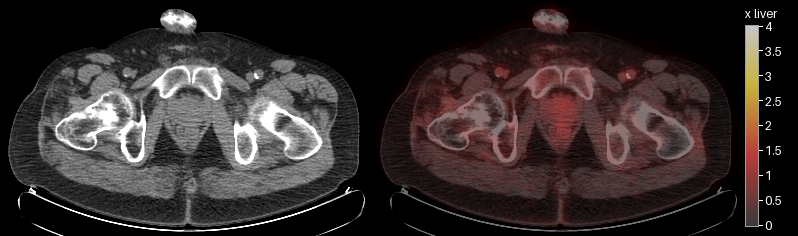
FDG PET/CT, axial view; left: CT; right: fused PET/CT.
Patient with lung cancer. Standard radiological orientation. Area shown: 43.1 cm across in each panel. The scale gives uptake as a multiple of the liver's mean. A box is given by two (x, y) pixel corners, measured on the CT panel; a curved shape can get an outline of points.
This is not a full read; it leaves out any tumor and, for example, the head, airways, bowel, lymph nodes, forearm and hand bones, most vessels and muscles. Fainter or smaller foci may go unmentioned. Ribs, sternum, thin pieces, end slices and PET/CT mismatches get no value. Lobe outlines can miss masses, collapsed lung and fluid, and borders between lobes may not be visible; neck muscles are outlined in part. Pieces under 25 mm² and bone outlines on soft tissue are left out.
Pelvic level.
Left femoral artery at (254, 69)-(262, 78). Right femoral artery at (123, 68)-(130, 76). The left femoral vein is at (246, 73)-(253, 81). The right femoral vein is at (130, 71)-(134, 76). Left gluteus maximus (206, 156)-(329, 198): mean uptake 0.2 times the liver's. The right gluteus maximus is at (44, 145)-(171, 197), mean uptake 0.3 times the liver's. The left iliopsoas is at (265, 79)-(294, 107), mean uptake 0.3 times the liver's. The right iliopsoas is at (92, 72)-(118, 90), mean uptake 0.4 times the liver's. The left ischium is at (234, 123)-(257, 164), mean uptake 0.4 times the liver's. Left pubic bone (192, 67)-(221, 99): mean uptake 0.5 times the liver's. The right ischium is at (116, 114)-(145, 162), mean uptake 0.4 times the liver's. The right pubic bone is at (151, 66)-(189, 98), mean uptake 0.6 times the liver's. Left femur, (258, 100)-(321, 158), mean uptake 0.2 times the liver's. Right femur, (55, 91)-(132, 149), mean uptake 0.3 times the liver's.